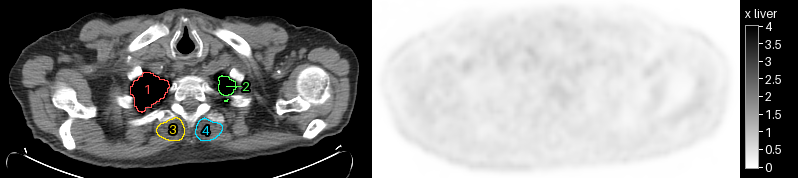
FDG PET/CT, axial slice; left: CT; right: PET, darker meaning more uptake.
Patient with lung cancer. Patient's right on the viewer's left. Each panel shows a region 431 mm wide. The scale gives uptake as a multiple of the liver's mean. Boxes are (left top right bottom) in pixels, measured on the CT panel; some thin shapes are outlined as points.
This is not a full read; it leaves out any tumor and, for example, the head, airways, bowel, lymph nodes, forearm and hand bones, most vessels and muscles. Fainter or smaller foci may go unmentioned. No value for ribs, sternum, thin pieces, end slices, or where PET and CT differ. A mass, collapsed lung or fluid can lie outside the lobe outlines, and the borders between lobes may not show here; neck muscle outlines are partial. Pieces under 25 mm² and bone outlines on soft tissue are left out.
Level of the thoracic inlet.
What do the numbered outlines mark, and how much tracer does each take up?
1: right upper lobe
2: left upper lobe
3: right deep back muscles, mean uptake 0.4 times the liver's
4: left deep back muscles, mean uptake 0.4 times the liver's
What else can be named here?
Left thyroid lobe: (202 46 206 57)
Right thyroid lobe: (164 43 170 56)
Left clavicle: (217 30 250 56)
Right clavicle: (128 25 166 52); mean uptake 0.5 times the liver's
Left humerus: (296 66 330 106); mean uptake 0.2 times the liver's
Right humerus: (55 83 72 91)
Left scapula: (276 95 310 113) and (304 120 325 137); mean uptake 0.3 times the liver's
Right scapula: (52 90 95 148); mean uptake 0.5 times the liver's
Vertebrae (parts of three levels): (181 76 201 81) and (175 84 204 100) and (173 104 181 108) and outline 206,105 208,109 202,113 191,126 172,108 182,109 185,113 191,115 and (198 105 205 109) and (159 110 173 121) and (208 114 222 122); mean uptake 0.7 times the liver's
Right ribs: (129 67 141 80) and (120 96 133 107) and (138 110 165 122)
Left ribs: (230 69 242 81) and (205 85 215 94) and (229 96 248 106)